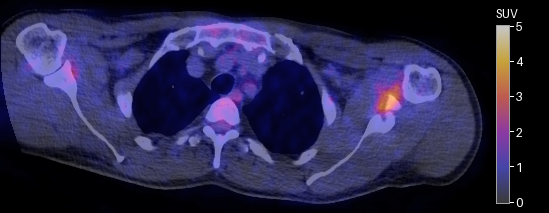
PET/CT with FDG, axial view; PET fused with CT.
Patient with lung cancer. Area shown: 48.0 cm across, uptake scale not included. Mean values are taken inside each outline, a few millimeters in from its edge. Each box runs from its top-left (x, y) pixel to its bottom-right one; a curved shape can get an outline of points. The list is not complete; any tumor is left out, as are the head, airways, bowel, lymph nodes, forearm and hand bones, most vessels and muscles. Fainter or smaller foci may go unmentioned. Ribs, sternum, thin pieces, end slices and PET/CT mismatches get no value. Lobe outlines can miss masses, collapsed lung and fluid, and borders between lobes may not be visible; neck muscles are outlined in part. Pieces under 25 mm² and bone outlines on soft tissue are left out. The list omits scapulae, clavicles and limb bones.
The slice passes through the chest.
Left upper lobe, (244, 62) to (322, 151), SUVmean about 0.5. Right upper lobe, (134, 51) to (217, 134), SUVmean about 0.4. Left deep back muscles (223, 143) to (253, 173): SUVmean about 0.4. The right deep back muscles are at (181, 140) to (211, 168), SUVmean about 0.4. Sternum: (196, 23) to (269, 50). Vertebrae (parts of two levels) (206, 99) to (238, 124) and outline (204, 128) (211, 130) (216, 136) (237, 133) (237, 136) (227, 139) (221, 145) (217, 167) (213, 165) (215, 145) (213, 140) (202, 130) and (189, 136) to (198, 146) and (241, 145) to (248, 150): SUVmean about 1.6. Right ribs: outline (183, 29) (187, 30) (182, 34) (182, 42) (179, 43) (177, 37) (174, 40) (179, 48) (167, 50) (155, 64) (149, 67) (152, 57) (163, 47) (166, 38) and (118, 94) to (131, 116) and (180, 131) to (189, 142) and (135, 137) to (154, 148). Left ribs: (280, 35) to (302, 64) and (321, 92) to (334, 124) and (257, 148) to (270, 159) and (294, 149) to (316, 164).
A focus of increased uptake lies at the level of the chest, 16 cm left of the midline, at (378, 85) to (399, 111); peak SUV 3.6 in this picture.